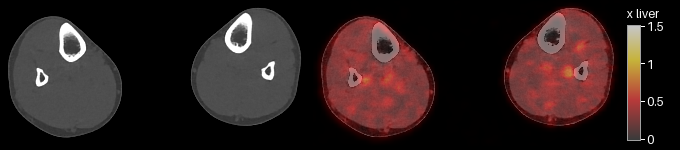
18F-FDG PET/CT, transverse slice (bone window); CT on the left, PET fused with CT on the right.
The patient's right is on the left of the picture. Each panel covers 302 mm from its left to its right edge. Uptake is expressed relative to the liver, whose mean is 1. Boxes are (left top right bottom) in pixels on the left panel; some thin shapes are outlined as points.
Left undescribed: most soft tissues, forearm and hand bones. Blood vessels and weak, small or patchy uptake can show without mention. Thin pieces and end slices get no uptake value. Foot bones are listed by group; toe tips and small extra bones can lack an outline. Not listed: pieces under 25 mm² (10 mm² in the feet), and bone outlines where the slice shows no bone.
Lower legs.
| Structure | Location | Uptake |
|---|---|---|
| left fibula | (261 60 275 81) | - |
| right fibula | (35 68 48 87) | - |
| left tibia | (224 13 254 53) | mean uptake 0.1 times the liver's |
| right tibia | (58 22 86 63) | mean uptake 0.1 times the liver's |